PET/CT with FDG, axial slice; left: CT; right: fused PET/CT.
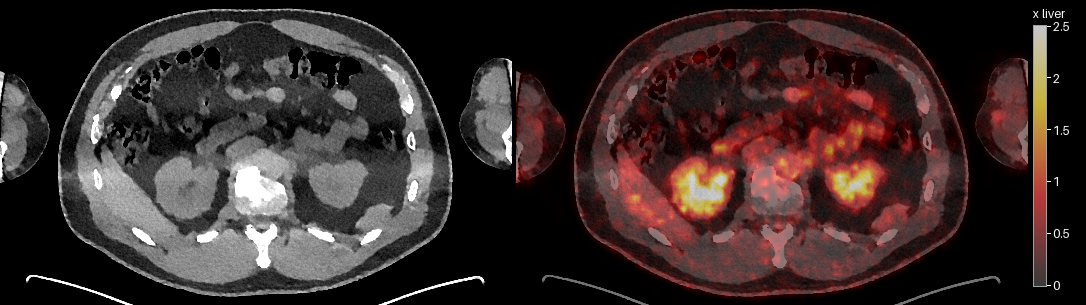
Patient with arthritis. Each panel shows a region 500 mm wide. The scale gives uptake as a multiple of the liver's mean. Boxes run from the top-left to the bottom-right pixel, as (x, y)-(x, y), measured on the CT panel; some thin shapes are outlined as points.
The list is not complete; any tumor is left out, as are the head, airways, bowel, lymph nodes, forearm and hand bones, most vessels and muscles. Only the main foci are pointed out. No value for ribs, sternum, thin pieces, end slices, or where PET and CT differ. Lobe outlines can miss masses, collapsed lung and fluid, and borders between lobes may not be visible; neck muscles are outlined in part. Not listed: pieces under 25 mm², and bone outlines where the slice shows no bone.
Abdominal level.
Outlined structures:
- Left kidney: (308, 159)-(367, 208); mean uptake 1.5 times the liver's
- Right kidney: (153, 156)-(217, 217); mean uptake 1.8 times the liver's
- Liver: outline (104, 149) (151, 202) (155, 211) (174, 227) (174, 232) (146, 231) (113, 211) (104, 194) (101, 160); mean uptake on this slice 0.7 times the whole liver's mean
- Pancreas: (215, 116)-(255, 140); mean uptake 0.6 times the liver's
- Spleen: (358, 206)-(390, 228)
- Aorta: (259, 150)-(287, 175); mean uptake 0.9 times the liver's
- Inferior vena cava: (227, 140)-(251, 155); mean uptake 0.7 times the liver's
- Left deep back muscles: (271, 233)-(353, 275); mean uptake 0.2 times the liver's
- Right deep back muscles: (164, 236)-(256, 278); mean uptake 0.3 times the liver's
- Left humerus: (502, 121)-(511, 160)
- Vertebrae (parts of two levels): (235, 169)-(286, 214) and (244, 224)-(251, 232) and (247, 229)-(277, 268); mean uptake 0.5 times the liver's
- Right ribs: (91, 116)-(97, 143) and (94, 170)-(100, 189) and (134, 228)-(154, 244) and (197, 231)-(218, 241)
- Left ribs: (403, 105)-(413, 113) and (408, 133)-(414, 149) and (408, 182)-(416, 201) and (307, 228)-(333, 241) and (360, 230)-(380, 244)
On PET there is increased uptake at (321, 174)-(329, 186) and (327, 175)-(352, 196), in or next to the left kidney (brightest of these: peak above 2.5 times the liver's mean, the top of the scale). On PET there is increased uptake at (166, 173)-(209, 204), in or next to the right kidney (peak above 2.5 times the liver's mean, the top of the scale).